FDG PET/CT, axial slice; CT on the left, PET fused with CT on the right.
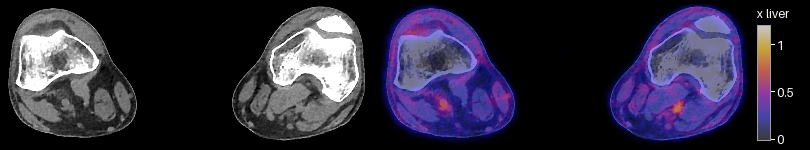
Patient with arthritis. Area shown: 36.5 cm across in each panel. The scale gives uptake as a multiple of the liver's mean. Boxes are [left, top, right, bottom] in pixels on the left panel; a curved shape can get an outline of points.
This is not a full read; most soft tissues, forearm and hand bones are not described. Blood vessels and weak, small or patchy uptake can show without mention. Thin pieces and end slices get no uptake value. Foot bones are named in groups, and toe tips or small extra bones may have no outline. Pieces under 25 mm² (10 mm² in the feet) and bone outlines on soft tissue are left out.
Knee region.
Left femur [271, 27, 359, 100]: mean uptake 0.1 times the liver's. Right femur [16, 29, 99, 92]: mean uptake 0.1 times the liver's. Left patella [317, 13, 353, 34]: mean uptake 0.1 times the liver's.